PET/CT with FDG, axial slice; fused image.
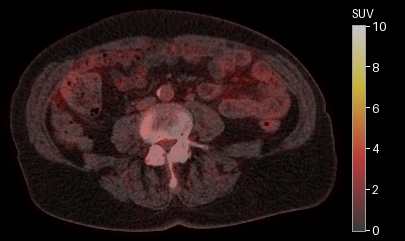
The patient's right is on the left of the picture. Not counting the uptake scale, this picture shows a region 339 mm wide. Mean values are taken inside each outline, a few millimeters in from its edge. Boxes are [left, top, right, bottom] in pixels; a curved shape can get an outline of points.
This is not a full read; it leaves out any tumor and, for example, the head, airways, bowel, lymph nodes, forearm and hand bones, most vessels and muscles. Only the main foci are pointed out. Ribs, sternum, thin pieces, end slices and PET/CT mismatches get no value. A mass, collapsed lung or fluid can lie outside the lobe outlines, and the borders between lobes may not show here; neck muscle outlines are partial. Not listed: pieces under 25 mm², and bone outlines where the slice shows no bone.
The slice passes through the abdomen.
| Structure | Location | Uptake |
|---|---|---|
| aorta | [157, 84, 173, 100] | mean SUV 1.5 |
| IVC | [137, 97, 155, 108] | - |
| left paraspinal muscles | [179, 153, 233, 203] | mean SUV 0.7 |
| right paraspinal muscles | [103, 166, 167, 206] | mean SUV 0.6 |
| left psoas muscle | [191, 103, 222, 139] | mean SUV 0.8 |
| right psoas muscle | [113, 115, 136, 149] | mean SUV 0.7 |
| vertebrae (parts of two levels) | outline 185,110 192,121 187,139 207,148 189,146 187,159 177,149 172,153 169,166 168,153 177,140 163,137 153,143 164,151 156,152 152,163 146,163 149,147 153,145 151,135 172,127 179,113 and [173, 152, 184, 162] and [153, 153, 164, 165] and [171, 175, 175, 186] | mean SUV 1.3 |